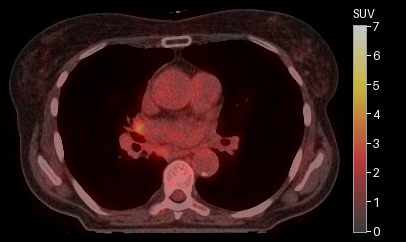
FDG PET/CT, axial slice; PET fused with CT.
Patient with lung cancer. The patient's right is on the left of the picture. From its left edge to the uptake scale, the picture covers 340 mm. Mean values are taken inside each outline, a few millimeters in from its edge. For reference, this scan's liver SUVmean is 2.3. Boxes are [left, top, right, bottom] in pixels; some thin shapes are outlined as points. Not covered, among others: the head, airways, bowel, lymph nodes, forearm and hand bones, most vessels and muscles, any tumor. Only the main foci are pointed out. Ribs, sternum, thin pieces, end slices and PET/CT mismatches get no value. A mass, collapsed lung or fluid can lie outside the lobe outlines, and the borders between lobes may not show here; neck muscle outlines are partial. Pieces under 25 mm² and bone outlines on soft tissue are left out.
Chest.
Left lower lobe, [196, 107, 303, 209], SUVmean 0.3, well below the liver. Right lower lobe [58, 112, 164, 209]: SUVmean 0.4, well below the liver. The right middle lobe is at [59, 46, 147, 134], SUVmean 0.2, well below the liver. The left upper lobe is at [182, 41, 301, 135], SUVmean 0.3, well below the liver. The right upper lobe is at [122, 46, 172, 77]. Left atrium [158, 121, 195, 143]: SUVmean 1.7, below the liver. The aorta is at [152, 69, 189, 108] and [193, 150, 218, 175], SUVmean 1.8, below the liver. Pulmonary artery [192, 72, 220, 111] and [233, 139, 237, 146]: SUVmean 1.7, below the liver. The left deep back muscles are at [182, 210, 211, 223]. Right deep back muscles: [142, 209, 172, 222]. The left scapula is at [296, 154, 322, 189]. Right scapula at [38, 157, 60, 183]. Sternum at [161, 36, 191, 47]. Vertebrae (parts of two levels), [150, 161, 209, 214] and [175, 212, 181, 217], SUVmean 1.8. The right ribs are at [79, 44, 104, 58] and [58, 72, 67, 86] and [51, 99, 57, 115] and [55, 133, 63, 162] and [75, 181, 107, 214]. Left ribs: [250, 38, 277, 52] and [289, 67, 301, 85] and [304, 104, 309, 125] and [289, 150, 300, 182] and [231, 199, 269, 217].
Focal uptake in the chest, right of the midline, at [136, 124, 141, 131]: peak SUV 3.8 in this picture.